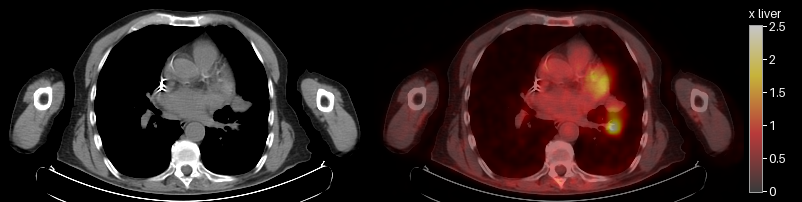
[18F]FDG PET/CT, axial view; CT on the left, PET fused with CT on the right.
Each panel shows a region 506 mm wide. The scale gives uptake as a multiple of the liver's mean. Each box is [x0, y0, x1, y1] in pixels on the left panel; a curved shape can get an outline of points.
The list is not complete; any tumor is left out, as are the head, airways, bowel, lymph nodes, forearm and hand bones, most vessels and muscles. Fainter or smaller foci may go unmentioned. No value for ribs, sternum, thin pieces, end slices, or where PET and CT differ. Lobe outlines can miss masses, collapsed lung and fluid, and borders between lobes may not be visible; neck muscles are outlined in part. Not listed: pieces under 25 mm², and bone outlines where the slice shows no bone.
Chest.
Structures:
- Left lower lobe: [200, 101, 268, 174]; mean uptake 0.3 times the liver's
- Right lower lobe: [99, 116, 182, 176]; mean uptake 0.3 times the liver's
- Right middle lobe: [95, 64, 161, 130]; mean uptake 0.2 times the liver's
- Left upper lobe: [206, 26, 268, 105]; mean uptake 0.2 times the liver's
- Right upper lobe: [99, 25, 202, 80]; mean uptake 0.1 times the liver's
- Myocardium: [218, 72, 229, 87]
- Left atrium: [168, 87, 216, 117]; mean uptake 0.8 times the liver's
- Right atrium: [163, 64, 169, 75]
- Aorta: [172, 58, 196, 77] and [185, 122, 204, 141]; mean uptake 0.8 times the liver's
- Junction of the right ventricular outflow tract and the main pulmonary artery: [193, 41, 217, 72]; mean uptake 0.7 times the liver's
- Left deep back muscles: [191, 180, 218, 190]
- Right deep back muscles: [156, 180, 183, 190]
- Left humerus: [316, 88, 333, 111]; mean uptake 0.3 times the liver's
- Right humerus: [34, 87, 52, 109]; mean uptake 0.3 times the liver's
- Sternum: [168, 16, 201, 26]
- Vertebrae (parts of two levels): outline 187,143 196,146 198,150 196,171 205,179 197,175 191,176 193,168 188,163 179,167 182,175 175,174 179,161 185,159 191,162 196,158 192,147 182,149 176,158 178,148 and [180, 178, 190, 185]
- Right ribs: [98, 51, 108, 69] and [91, 86, 95, 100] and [90, 112, 94, 124] and [95, 135, 101, 149] and [105, 159, 119, 178] and [150, 164, 174, 179]
- Left ribs: [252, 43, 262, 62] and [268, 81, 272, 96] and [268, 111, 272, 124] and [266, 133, 272, 147] and [255, 156, 265, 172] and outline 199,163 206,170 215,175 226,176 232,179 219,181 210,179 200,172 198,169
There is a focus of increased uptake in the left lung field, in or next to the left lower lobe (peak above 2.5 times the liver's mean, the top of the scale), at [232, 110, 246, 133].